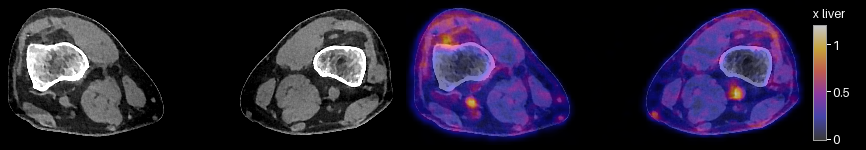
[18F]FDG PET/CT, axial view; left: CT; right: fused PET/CT.
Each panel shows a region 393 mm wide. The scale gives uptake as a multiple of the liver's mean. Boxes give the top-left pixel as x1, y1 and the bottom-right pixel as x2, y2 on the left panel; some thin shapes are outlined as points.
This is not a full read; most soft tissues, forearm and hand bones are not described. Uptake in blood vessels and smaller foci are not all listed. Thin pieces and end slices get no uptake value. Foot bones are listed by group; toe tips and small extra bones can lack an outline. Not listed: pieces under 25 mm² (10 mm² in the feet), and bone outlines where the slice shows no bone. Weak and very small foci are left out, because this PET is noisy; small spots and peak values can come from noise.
The slice passes through the thighs.
| Structure | Location | Uptake |
|---|---|---|
| left femur | x1=312 y1=44 x2=367 y2=86 | mean uptake 0.1 times the liver's |
| right femur | x1=25 y1=41 x2=89 y2=91 | mean uptake 0.1 times the liver's |